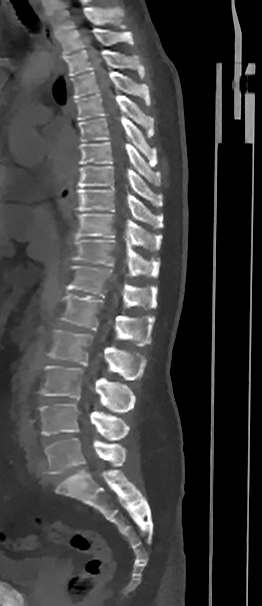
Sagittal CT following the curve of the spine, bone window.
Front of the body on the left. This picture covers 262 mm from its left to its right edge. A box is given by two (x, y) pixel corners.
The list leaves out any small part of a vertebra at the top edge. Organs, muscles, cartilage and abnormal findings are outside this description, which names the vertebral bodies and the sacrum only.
Vertebral bodies, top to bottom:
C7: (45, 0)-(56, 10) (only partly shown)
T1: (51, 9)-(71, 30)
T2: (61, 30)-(82, 49)
T3: (68, 51)-(88, 73)
T4: (74, 72)-(97, 93)
T5: (78, 94)-(103, 117)
T6: (81, 117)-(108, 139)
T7: (81, 141)-(110, 161)
T8: (81, 164)-(113, 185)
T9: (81, 188)-(113, 209)
T10: (80, 212)-(115, 235)
T11: (78, 238)-(113, 263)
T12: (74, 266)-(108, 293)
L1: (65, 294)-(102, 325)
L2: (53, 330)-(91, 361)
L3: (43, 364)-(80, 397)
L4: (41, 402)-(77, 433)
L5: (47, 438)-(83, 471)
Sacrum and coccyx: (56, 468)-(152, 593)